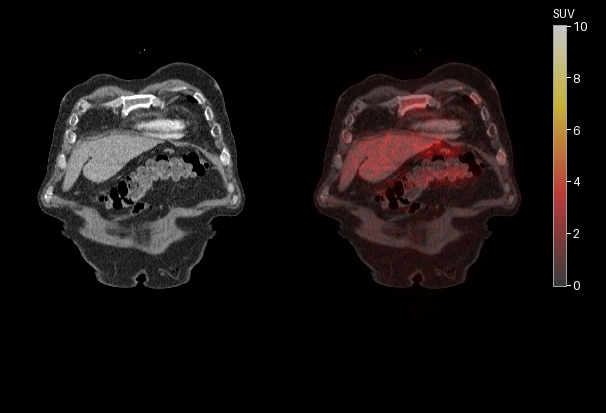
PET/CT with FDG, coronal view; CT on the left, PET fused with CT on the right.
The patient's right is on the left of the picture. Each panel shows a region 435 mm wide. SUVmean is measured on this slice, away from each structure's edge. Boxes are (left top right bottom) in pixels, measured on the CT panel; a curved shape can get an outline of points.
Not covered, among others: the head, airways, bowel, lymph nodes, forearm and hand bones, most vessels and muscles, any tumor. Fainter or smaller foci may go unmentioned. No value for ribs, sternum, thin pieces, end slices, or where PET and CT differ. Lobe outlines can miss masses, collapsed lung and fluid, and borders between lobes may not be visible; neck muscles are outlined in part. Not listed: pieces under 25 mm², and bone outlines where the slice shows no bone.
The plane lies in the front part of the trunk.
On this slice:
- Liver: (62 134 158 190); SUVmean 2.1
- Right ventricle: (141 114 182 138); SUVmean 1.2
- Sternum: (122 94 152 111)
- Right ribs: (70 114 77 123) and (66 130 70 140)
- Left ribs: (193 92 203 102) and (204 107 211 119) and (222 149 228 158)